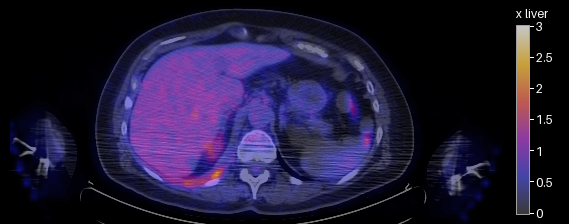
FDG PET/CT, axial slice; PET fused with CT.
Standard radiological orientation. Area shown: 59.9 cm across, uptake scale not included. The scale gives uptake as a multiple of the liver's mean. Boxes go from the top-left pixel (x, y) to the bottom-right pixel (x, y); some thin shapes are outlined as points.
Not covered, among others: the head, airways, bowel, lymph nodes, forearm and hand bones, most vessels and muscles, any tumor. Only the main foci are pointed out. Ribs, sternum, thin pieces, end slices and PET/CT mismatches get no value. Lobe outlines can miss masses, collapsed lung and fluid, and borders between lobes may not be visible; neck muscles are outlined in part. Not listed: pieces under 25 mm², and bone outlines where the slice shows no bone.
Abdomen.
Left adrenal gland: (279, 113) to (286, 129). Right adrenal gland at (220, 110) to (231, 132). Right kidney: (210, 142) to (219, 152). The liver is at (129, 43) to (288, 175), mean uptake on this slice 1.0 times the whole liver's mean. Left lower lobe at (278, 154) to (297, 176). Pancreas at (311, 117) to (332, 134). The spleen is at (301, 135) to (369, 177), mean uptake 0.4 times the liver's. Stomach, (288, 80) to (327, 113), mean uptake 0.5 times the liver's. Aorta, (248, 103) to (272, 125), mean uptake 0.7 times the liver's. Inferior vena cava at (221, 95) to (241, 109). Left deep back muscles (260, 180) to (312, 203): mean uptake 0.3 times the liver's. Right deep back muscles (200, 180) to (249, 199): mean uptake 0.5 times the liver's. Left humerus at (452, 175) to (460, 188) and (467, 164) to (480, 174). Right humerus: (42, 159) to (48, 165). Vertebrae (parts of two levels) (237, 130) to (275, 162) and (240, 169) to (246, 174) and outline (244, 174) (254, 178) (265, 175) (267, 178) (258, 185) (255, 198) (250, 184) (242, 179): mean uptake 0.8 times the liver's. Right ribs: (126, 98) to (131, 108) and (122, 122) to (126, 134) and (144, 167) to (160, 180) and (205, 179) to (219, 185). The left ribs are at (367, 82) to (373, 93) and (374, 100) to (378, 111) and (377, 127) to (381, 142) and (338, 169) to (357, 184) and (289, 177) to (302, 184).